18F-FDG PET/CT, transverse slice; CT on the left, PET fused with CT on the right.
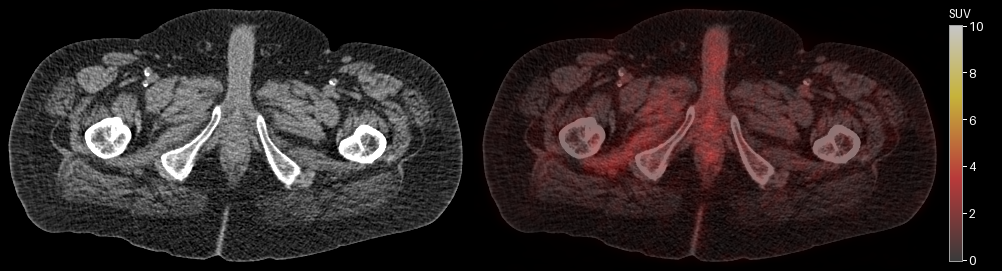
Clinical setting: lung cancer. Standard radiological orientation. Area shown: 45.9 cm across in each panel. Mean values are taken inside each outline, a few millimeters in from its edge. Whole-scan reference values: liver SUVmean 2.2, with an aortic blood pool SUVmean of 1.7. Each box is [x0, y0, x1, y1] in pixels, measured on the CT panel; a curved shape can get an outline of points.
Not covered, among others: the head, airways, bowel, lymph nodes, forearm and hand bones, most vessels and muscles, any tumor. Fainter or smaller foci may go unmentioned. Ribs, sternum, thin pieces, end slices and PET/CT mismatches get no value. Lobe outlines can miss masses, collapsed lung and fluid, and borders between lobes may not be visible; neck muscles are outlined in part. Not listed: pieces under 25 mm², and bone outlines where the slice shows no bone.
Pelvis.
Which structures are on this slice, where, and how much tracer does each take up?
Structures:
- Left gluteus maximus: [260, 173, 396, 224]; SUVmean about 0.5
- Right gluteus maximus: [65, 161, 205, 215]; SUVmean about 0.6
- Right iliopsoas: [112, 94, 133, 118]; SUVmean about 0.8
- Left inferior pubic (ischiopubic) ramus and ischium: outline 256,114 261,114 264,119 272,143 299,167 298,177 288,187 269,164 257,130; SUVmean about 1.2
- Right inferior pubic (ischiopubic) ramus and ischium: outline 217,105 221,105 218,123 196,151 188,174 182,180 169,175 163,166 162,154 192,142 208,126; SUVmean about 1.3
- Left femur: [339, 124, 385, 163]; SUVmean about 1.0
- Right femur: [85, 117, 130, 158]; SUVmean about 1.0